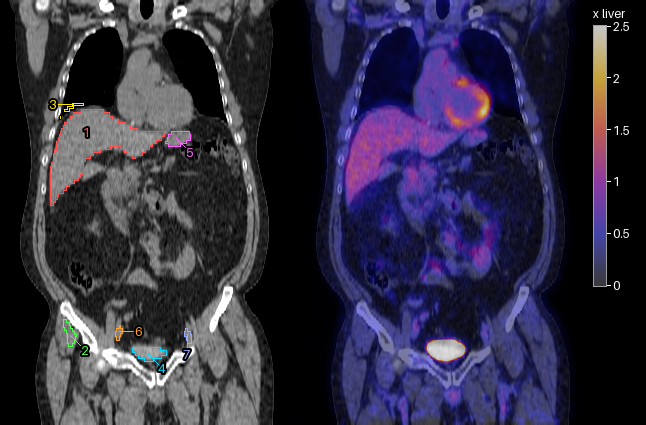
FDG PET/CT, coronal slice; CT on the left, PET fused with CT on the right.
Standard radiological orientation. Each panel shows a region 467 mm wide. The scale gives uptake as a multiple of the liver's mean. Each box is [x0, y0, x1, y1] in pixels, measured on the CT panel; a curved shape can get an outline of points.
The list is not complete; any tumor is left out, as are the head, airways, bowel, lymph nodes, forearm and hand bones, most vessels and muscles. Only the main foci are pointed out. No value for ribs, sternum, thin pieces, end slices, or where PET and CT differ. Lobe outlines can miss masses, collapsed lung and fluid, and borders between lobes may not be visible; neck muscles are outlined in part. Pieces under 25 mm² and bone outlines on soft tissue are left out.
The plane lies in the middle of the trunk.
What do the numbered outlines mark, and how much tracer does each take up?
1: liver, mean uptake on this slice 1.0 times the whole liver's mean
2: right gluteus minimus
3: lower lobe of the right lung
4: bladder, peak above the display maximum of 2.5 x liver
5: stomach with its contents, about 0.7 x liver
6: right external iliac vein
7: left external iliac or femoral vein
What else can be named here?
Gallbladder: [83, 162, 96, 177]
Right kidney: [88, 219, 99, 230]
Lower lobe of the left lung: [220, 116, 224, 118]
Middle lobe of the right lung: [64, 72, 116, 108]; about 0.2 x liver
Upper lobe of the left lung: [163, 28, 223, 115]; about 0.2 x liver
Upper lobe of the right lung: [70, 28, 120, 77]; about 0.2 x liver
Pancreas: [116, 169, 137, 199] and [163, 156, 174, 171]; about 0.6 x liver
Left lobe of the thyroid: [148, 0, 162, 24]; about 0.4 x liver
Right lobe of the thyroid: [129, 0, 142, 21]; about 0.4 x liver
Heart muscle: outline 161,84 180,84 190,94 193,106 192,115 189,121 186,124 182,124 181,127 170,127 168,130 167,127 153,127 152,124 149,124 147,103 150,103 153,118 157,122 180,122 186,115 187,106 183,94 179,93 178,90 166,90 165,93 160,93 157,87 160,87; about 1.1 x liver
Right atrium: [115, 78, 145, 124]; about 0.6 x liver
Left ventricle: [148, 91, 186, 121]; about 0.8 x liver
Aorta: [127, 47, 153, 93]; about 0.7 x liver
Left external iliac artery: [186, 322, 190, 330]
Right external iliac artery: [116, 319, 120, 327]
Portal or splenic vein: [123, 166, 140, 177] and [151, 166, 160, 171] and [114, 147, 120, 152]
Pulmonary artery: [146, 62, 160, 80]; about 0.7 x liver
Left gluteus medius: [237, 319, 240, 324]
Left gluteus minimus: [224, 300, 234, 333]
Left iliopsoas muscle: [192, 294, 226, 377]; about 0.3 x liver
Right iliopsoas muscle: [79, 316, 113, 349] and [81, 369, 96, 386]; about 0.4 x liver
Left pubis: outline 190,347 193,347 191,355 188,355 183,361 178,361 160,386 157,383 157,372 167,365 173,353 178,353 179,350 189,350; about 0.3 x liver
Left iliac bone: outline 224,287 232,287 232,293 229,302 220,312 215,327 210,330 211,319 216,315 217,309 222,302; about 0.3 x liver
Right acetabulum and pubis: outline 104,350 117,350 123,356 133,356 139,366 142,366 147,372 153,372 153,386 149,386 131,368 113,368 112,365 108,365 105,356 102,355; about 0.5 x liver
Right iliac bone: outline 64,300 67,300 74,315 80,319 94,337 97,352 94,352 93,349 87,349 83,343 79,328 75,327 66,315 62,315 61,303; about 0.3 x liver
Left clavicle: [173, 6, 186, 18]
Right clavicle: [100, 0, 112, 11]
Right femur: [96, 359, 105, 368]
Right humerus: [37, 0, 47, 11]
Right ribs: [103, 22, 113, 27] and [86, 28, 94, 36] and [74, 44, 80, 49] and [67, 59, 71, 65] and [63, 75, 67, 80] and [60, 87, 63, 96] and [56, 106, 59, 118] and [50, 128, 54, 140] and [42, 156, 47, 165] and [42, 184, 44, 193]
Left ribs: [176, 22, 186, 27] and [195, 31, 202, 36] and [209, 47, 213, 52] and [216, 62, 220, 71] and [219, 78, 223, 86] and [222, 97, 226, 105] and [227, 112, 231, 124] and [236, 134, 239, 143] and [243, 159, 246, 171] and [247, 184, 251, 193]